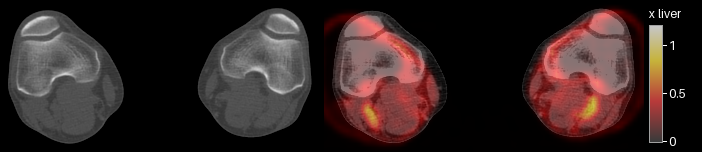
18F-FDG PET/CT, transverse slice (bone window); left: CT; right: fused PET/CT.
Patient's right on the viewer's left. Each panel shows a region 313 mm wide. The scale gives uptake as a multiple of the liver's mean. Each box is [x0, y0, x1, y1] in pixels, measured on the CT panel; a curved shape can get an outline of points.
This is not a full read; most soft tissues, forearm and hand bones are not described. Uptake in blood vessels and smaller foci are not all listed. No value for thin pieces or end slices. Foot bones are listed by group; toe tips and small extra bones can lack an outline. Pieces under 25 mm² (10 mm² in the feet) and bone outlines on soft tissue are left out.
Level of the knees.
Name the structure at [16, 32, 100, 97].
Right femur, mean uptake 0.2 times the liver's.
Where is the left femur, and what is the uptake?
At [220, 30, 304, 94]; mean uptake 0.1 times the liver's.
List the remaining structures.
Right patella: [20, 15, 58, 36]; mean uptake 0.3 times the liver's
Left patella: [266, 13, 299, 34]; mean uptake 0.2 times the liver's